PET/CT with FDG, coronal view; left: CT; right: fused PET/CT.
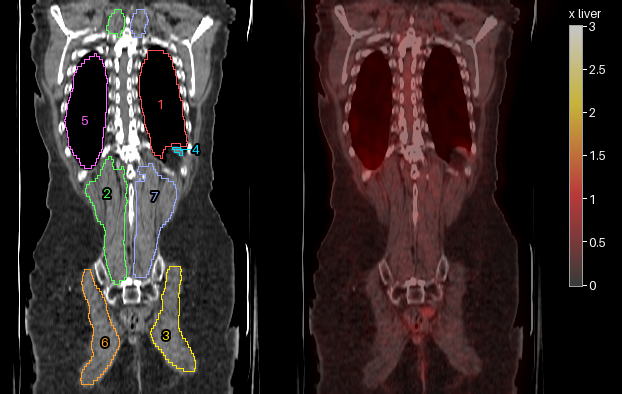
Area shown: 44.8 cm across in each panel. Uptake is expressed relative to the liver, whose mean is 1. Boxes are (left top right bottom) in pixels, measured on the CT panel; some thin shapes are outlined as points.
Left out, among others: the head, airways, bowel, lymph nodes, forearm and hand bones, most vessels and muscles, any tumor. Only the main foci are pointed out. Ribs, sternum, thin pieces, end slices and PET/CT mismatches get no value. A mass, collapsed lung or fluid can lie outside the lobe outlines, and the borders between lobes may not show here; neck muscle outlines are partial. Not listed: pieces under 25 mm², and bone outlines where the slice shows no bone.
The plane lies in the back part of the trunk.
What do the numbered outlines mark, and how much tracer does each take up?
1: lower lobe of the left lung, about 0.3 x liver
2: right paraspinal muscles, about 0.3 x liver
3: left gluteus maximus, about 0.3 x liver
4: spleen
5: lower lobe of the right lung, about 0.4 x liver
6: right gluteus maximus, about 0.3 x liver
7: left paraspinal muscles, about 0.3 x liver
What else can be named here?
Upper lobe of the left lung: (153 47 161 49)
Upper lobe of the right lung: (79 50 96 65)
Left iliac bone: (152 256 163 280); about 0.2 x liver
Right iliac bone: (95 260 107 284); about 0.3 x liver
Sacrum: (106 278 157 302); about 0.2 x liver
Left scapula: outline 203,19 211,19 212,24 203,31 201,37 198,37 190,47 193,59 194,81 194,93 191,96 189,93 192,74 191,56 187,46 179,43 178,40 172,40 172,38 190,41 194,37 194,31 199,27; about 0.3 x liver
Right scapula: outline 51,6 57,6 64,22 64,27 68,31 86,31 86,33 82,34 82,37 74,37 73,40 69,41 64,53 60,83 58,83 59,66 67,38 62,28 57,24 56,19 53,18
Vertebrae (parts of 13 levels): (126 16 129 24) and (123 28 130 37) and (108 31 143 49) and (108 47 121 58) and (128 47 136 58) and (114 59 118 71) and (128 59 131 74) and (116 78 119 90) and (127 78 131 90) and (116 94 119 102) and (127 94 131 105) and (129 106 132 118) and (115 109 119 121) and (113 122 122 140) and (130 122 138 140) and (111 138 141 162) and (139 156 143 165) and (126 166 134 177) and (129 184 132 199) and (129 200 132 218)
Right ribs: (83 34 96 43) and (99 34 103 37) and (99 44 108 52) and (72 50 85 58) and (106 59 112 68) and (67 66 74 74) and (108 75 114 83) and (65 84 70 93) and (109 91 114 99) and (61 103 66 112) and (108 106 113 115) and (59 122 64 133) and (108 122 113 130) and (65 147 69 155) and (103 147 109 155) and (78 172 85 180)
Left ribs: outline 145,38 158,38 159,41 166,41 167,44 172,44 172,46 175,47 175,52 173,49 169,49 168,46 161,46 160,43 146,43 and (139 47 146 55) and (174 56 181 65) and (134 59 139 68) and (177 72 184 80) and (132 75 137 83) and (180 88 185 96) and (133 91 136 99) and (184 103 188 115) and (135 106 139 112) and (186 122 190 133) and (137 122 143 127) and (143 141 149 146) and (188 144 191 152) and (182 169 186 174) and (164 169 172 174)